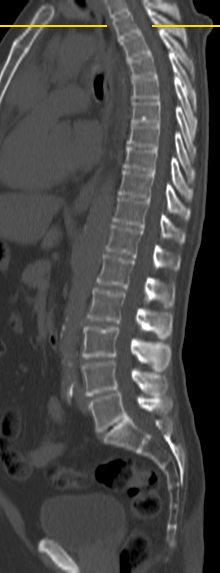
Sagittal CT along the spine; the yellow line, broken over the vertebra, marks the level of the next picture.
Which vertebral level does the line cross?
The line crosses the T3 vertebral body.
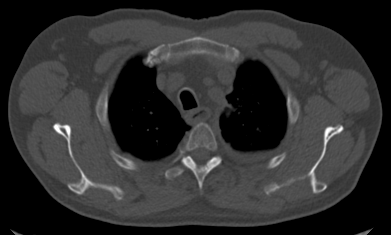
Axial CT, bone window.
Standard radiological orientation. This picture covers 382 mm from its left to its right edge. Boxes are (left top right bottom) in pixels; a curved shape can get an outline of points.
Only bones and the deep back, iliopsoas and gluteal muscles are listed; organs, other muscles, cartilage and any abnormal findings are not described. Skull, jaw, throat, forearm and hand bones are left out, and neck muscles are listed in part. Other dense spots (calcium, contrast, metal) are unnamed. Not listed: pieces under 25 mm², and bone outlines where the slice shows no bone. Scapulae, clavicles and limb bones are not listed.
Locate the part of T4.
At (166 167 182 177) and (183 156 194 164) and (209 158 218 163).
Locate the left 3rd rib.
At (267 153 285 167).
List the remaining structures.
Left 1st rib: (235 51 241 58)
Left 2nd rib: (287 94 299 123)
Sternum: (169 37 225 59)
T3 vertebra: (186 122 215 150) and outline 219,159 218,164 206,173 202,186 199,187 195,173 186,165 195,164 196,167 203,167 207,162 211,164
Right 2nd rib: (96 90 108 126)
Right 3rd rib: (112 151 138 169)
Right 1st rib: (146 48 158 64)
Right deep back muscles: (164 175 196 199)
Left deep back muscles: (210 171 238 195)